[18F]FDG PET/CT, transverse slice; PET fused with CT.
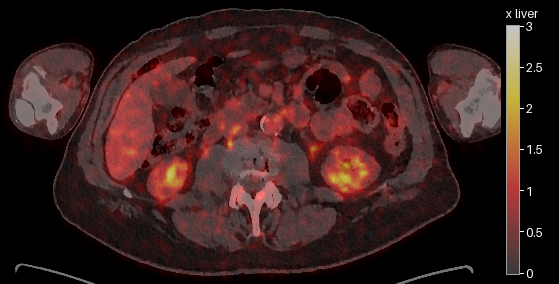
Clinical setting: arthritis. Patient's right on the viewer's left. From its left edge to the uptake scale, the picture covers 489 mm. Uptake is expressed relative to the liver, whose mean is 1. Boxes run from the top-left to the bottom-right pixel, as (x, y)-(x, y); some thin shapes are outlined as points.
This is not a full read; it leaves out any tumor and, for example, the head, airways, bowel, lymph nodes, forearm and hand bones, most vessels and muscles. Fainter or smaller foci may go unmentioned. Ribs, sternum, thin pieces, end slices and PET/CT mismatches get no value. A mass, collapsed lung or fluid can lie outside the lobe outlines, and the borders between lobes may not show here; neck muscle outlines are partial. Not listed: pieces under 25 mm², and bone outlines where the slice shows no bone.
Abdomen.
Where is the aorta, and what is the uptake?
At (261, 113)-(283, 134); about 1.0 x liver.
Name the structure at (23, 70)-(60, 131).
Right humerus, about 0.1 x liver.
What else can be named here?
Stomach with its contents: (287, 49)-(298, 63)
Pancreas: (225, 95)-(261, 114); about 0.6 x liver
Right kidney: (147, 158)-(184, 197); about 1.4 x liver
Left humerus: (456, 69)-(500, 136); about 0.1 x liver
IVC: (223, 118)-(247, 137); about 1.1 x liver
Left paraspinal muscles: (264, 198)-(331, 247); about 0.2 x liver
Liver: outline (178, 58) (189, 58) (189, 62) (175, 73) (156, 79) (149, 89) (152, 139) (143, 159) (131, 174) (116, 179) (110, 174) (105, 160) (105, 138) (122, 95) (141, 75); here 0.8 times the whole liver's mean
Right paraspinal muscles: (177, 207)-(246, 247); about 0.3 x liver
Right psoas muscle: (195, 147)-(223, 193); about 0.2 x liver
Left psoas muscle: (283, 144)-(308, 184); about 0.2 x liver
Left kidney: (322, 146)-(379, 189); about 1.3 x liver
Gallbladder: (150, 77)-(186, 103); about 0.4 x liver
Right rib: (124, 190)-(131, 197)
Vertebrae (parts of two levels): (266, 182)-(280, 207) and (229, 184)-(242, 207) and (237, 188)-(271, 235); about 0.6 x liver
On PET there is increased uptake at (341, 175)-(349, 181), in or next to the left kidney (up to 2.4 x liver). Increased uptake in or close to the right kidney lies at (167, 167)-(173, 180); up to 2.5 x liver.